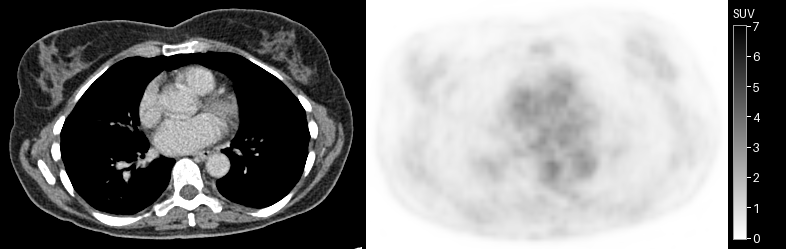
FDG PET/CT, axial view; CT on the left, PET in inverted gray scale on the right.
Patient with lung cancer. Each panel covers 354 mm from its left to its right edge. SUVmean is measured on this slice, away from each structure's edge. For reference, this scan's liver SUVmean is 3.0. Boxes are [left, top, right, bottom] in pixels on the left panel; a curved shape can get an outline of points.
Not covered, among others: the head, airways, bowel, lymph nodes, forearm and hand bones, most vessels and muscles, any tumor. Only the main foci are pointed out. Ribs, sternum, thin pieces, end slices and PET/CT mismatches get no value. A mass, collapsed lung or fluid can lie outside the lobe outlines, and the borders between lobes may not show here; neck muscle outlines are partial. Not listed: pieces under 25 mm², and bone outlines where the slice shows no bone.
Chest.
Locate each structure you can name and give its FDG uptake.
Anatomy and uptake:
- Left lower lobe: [217, 116, 308, 207]; SUVmean about 0.7, well below the liver
- Right lower lobe: [60, 138, 174, 214]; SUVmean about 0.9, well below the liver
- Right middle lobe: [61, 67, 154, 144]; SUVmean about 0.7, well below the liver
- Left upper lobe: [180, 53, 305, 132]; SUVmean about 0.5, well below the liver
- Right upper lobe: [108, 54, 181, 75]
- Myocardium: [203, 93, 237, 121]; SUVmean about 1.6, below the liver
- Left atrium: [155, 113, 221, 152]; SUVmean about 2.4, below the liver
- Right atrium: [138, 81, 161, 124]; SUVmean about 2.2, below the liver
- Right ventricle: [175, 67, 214, 93]; SUVmean about 2.0, below the liver
- Aorta: [160, 90, 194, 112] and [206, 153, 230, 177]; SUVmean about 2.5, below the liver
- Left deep back muscles: [197, 207, 234, 224]; SUVmean about 0.9
- Right deep back muscles: [152, 208, 187, 226]; SUVmean about 1.0
- Right scapula: [38, 160, 54, 184]
- Sternum: [162, 42, 193, 55]
- Vertebrae (parts of two levels): outline 182,159 196,165 202,186 198,189 191,183 183,184 177,195 191,201 201,193 216,199 221,209 215,212 205,203 191,209 175,204 165,214 155,212 158,205 174,195 174,167 and [188, 213, 194, 224]; SUVmean about 2.5
- Right ribs: [75, 67, 107, 100] and [54, 118, 64, 133] and [52, 145, 59, 160] and [61, 171, 73, 195] and [95, 215, 142, 224]
- Left ribs: [251, 59, 282, 78] and [299, 96, 310, 110] and [309, 122, 316, 138] and [305, 153, 313, 177] and [249, 196, 290, 215]